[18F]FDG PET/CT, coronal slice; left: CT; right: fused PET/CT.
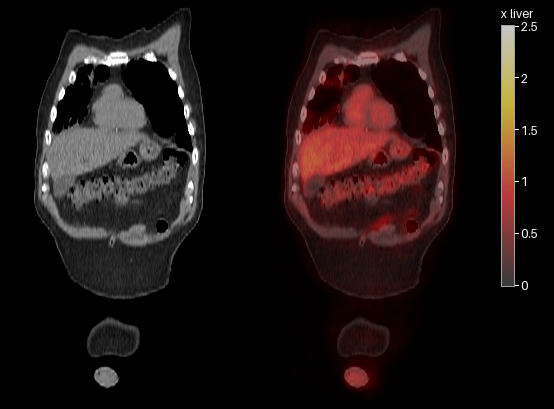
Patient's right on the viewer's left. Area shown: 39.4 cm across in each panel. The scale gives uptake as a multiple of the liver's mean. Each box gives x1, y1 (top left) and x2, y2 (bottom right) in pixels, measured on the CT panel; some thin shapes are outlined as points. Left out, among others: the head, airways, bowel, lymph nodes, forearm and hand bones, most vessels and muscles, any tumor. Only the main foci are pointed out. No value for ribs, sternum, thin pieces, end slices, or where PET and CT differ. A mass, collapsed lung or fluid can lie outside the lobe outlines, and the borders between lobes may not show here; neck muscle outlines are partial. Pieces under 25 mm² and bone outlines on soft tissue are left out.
The plane lies in the front part of the trunk.
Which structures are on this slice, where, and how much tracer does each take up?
[{"structure": "gallbladder", "location": "x1=53 y1=175 x2=75 y2=196", "uptake": "mean uptake 0.3 times the liver's"}, {"structure": "liver", "location": "x1=49 y1=128 x2=146 y2=183", "uptake": "here 0.9 times the whole liver's mean"}, {"structure": "left lower lobe", "location": "x1=176 y1=125 x2=192 y2=149"}, {"structure": "right middle lobe", "location": "x1=55 y1=87 x2=91 y2=127", "uptake": "mean uptake 0.2 times the liver's"}, {"structure": "left upper lobe", "location": "x1=122 y1=59 x2=184 y2=133", "uptake": "mean uptake 0.1 times the liver's"}, {"structure": "right upper lobe", "location": "x1=75 y1=66 x2=91 y2=86 and x1=94 y1=66 x2=108 y2=77"}, {"structure": "stomach", "location": "x1=117 y1=140 x2=159 y2=168", "uptake": "mean uptake 0.6 times the liver's"}, {"structure": "myocardium", "location": "outline 125,97 139,100 145,106 147,121 140,130 123,130 117,121 116,109"}, {"structure": "left ventricle", "location": "x1=122 y1=103 x2=142 y2=127", "uptake": "mean uptake 0.7 times the liver's"}, {"structure": "right ventricle", "location": "x1=93 y1=84 x2=125 y2=130", "uptake": "mean uptake 0.8 times the liver's"}, {"structure": "sternum", "location": "x1=108 y1=50 x2=127 y2=65"}, {"structure": "right ribs", "location": "x1=70 y1=72 x2=74 y2=80 and x1=59 y1=87 x2=64 y2=99 and x1=51 y1=109 x2=55 y2=121 and x1=46 y1=131 x2=50 y2=143"}, {"structure": "left ribs", "location": "x1=146 y1=53 x2=155 y2=61 and x1=169 y1=69 x2=175 y2=80 and x1=178 y1=87 x2=183 y2=96 and x1=184 y1=106 x2=188 y2=118 and x1=188 y1=125 x2=193 y2=133 and x1=193 y1=150 x2=197 y2=164 and x1=189 y1=181 x2=192 y2=186"}]